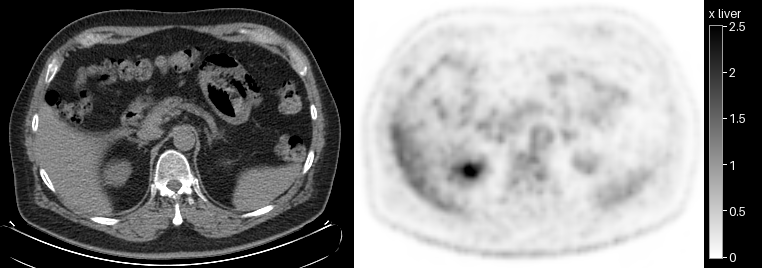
[18F]FDG PET/CT, transverse slice; left: CT; right: PET, darker meaning more uptake.
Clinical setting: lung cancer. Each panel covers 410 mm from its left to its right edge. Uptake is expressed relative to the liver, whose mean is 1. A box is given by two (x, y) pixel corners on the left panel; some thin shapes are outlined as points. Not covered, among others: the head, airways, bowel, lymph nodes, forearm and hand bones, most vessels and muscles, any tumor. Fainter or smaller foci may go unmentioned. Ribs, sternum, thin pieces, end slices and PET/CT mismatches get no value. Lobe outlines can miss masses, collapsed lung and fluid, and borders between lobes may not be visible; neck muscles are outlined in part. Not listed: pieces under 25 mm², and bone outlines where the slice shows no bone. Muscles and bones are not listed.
Abdomen.
Outlined structures:
Left adrenal gland: (204, 128)-(221, 145)
Right adrenal gland: (128, 137)-(148, 148)
Right kidney: (104, 160)-(130, 184)
Liver: (36, 103)-(129, 214); here 1.0 times the whole liver's mean
Pancreas: (146, 96)-(186, 118); mean uptake 0.6 times the liver's
Spleen: (232, 164)-(300, 210); mean uptake 0.7 times the liver's
Aorta: (173, 124)-(194, 150); mean uptake 0.9 times the liver's
Inferior vena cava: (137, 126)-(162, 139); mean uptake 0.8 times the liver's
Portal and splenic vein: outline (187, 104) (203, 110) (212, 117) (216, 127) (215, 130) (210, 128) (208, 122) (202, 116) (189, 111) (186, 108) and (144, 115)-(161, 125)
Increased uptake in or close to the right kidney lies at (108, 164)-(123, 176); peak above 2.5 times the liver's mean, the top of the scale.